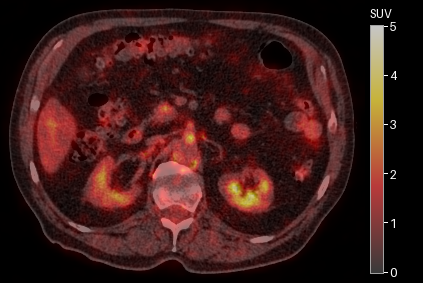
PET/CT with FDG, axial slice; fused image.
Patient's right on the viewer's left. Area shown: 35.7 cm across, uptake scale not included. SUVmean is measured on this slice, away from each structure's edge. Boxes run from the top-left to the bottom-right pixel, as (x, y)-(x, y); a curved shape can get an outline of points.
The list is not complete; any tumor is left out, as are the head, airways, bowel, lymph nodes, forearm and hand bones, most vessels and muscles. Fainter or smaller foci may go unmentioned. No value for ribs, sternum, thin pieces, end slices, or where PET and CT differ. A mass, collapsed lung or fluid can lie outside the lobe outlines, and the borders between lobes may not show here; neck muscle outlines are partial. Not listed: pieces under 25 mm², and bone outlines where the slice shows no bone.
Abdomen.
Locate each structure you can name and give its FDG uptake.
On this slice:
- Left kidney: (217, 168)-(273, 210); SUVmean 2.4
- Right kidney: (83, 156)-(141, 207); SUVmean 2.0
- Liver: (37, 98)-(74, 172); SUVmean 1.6
- Pancreas: (148, 102)-(178, 121); SUVmean 1.7
- Aorta: (171, 136)-(198, 163); SUVmean 1.5
- Inferior vena cava: (146, 134)-(161, 144)
- Left deep back muscles: (180, 228)-(248, 258); SUVmean 0.8
- Right deep back muscles: (98, 228)-(168, 252); SUVmean 0.6
- Right psoas: (146, 201)-(151, 210)
- Vertebrae (parts of two levels): (154, 163)-(189, 177) and (154, 187)-(201, 210) and (162, 219)-(191, 250); SUVmean 1.3
- Right ribs: (31, 99)-(39, 109) and (29, 161)-(37, 181) and (69, 222)-(90, 230)
- Left ribs: (328, 110)-(336, 129) and (317, 174)-(328, 198) and (252, 236)-(273, 241)
On PET there is increased uptake at (232, 186)-(237, 191), in or next to the left kidney (peak SUV 4.4 in this picture).